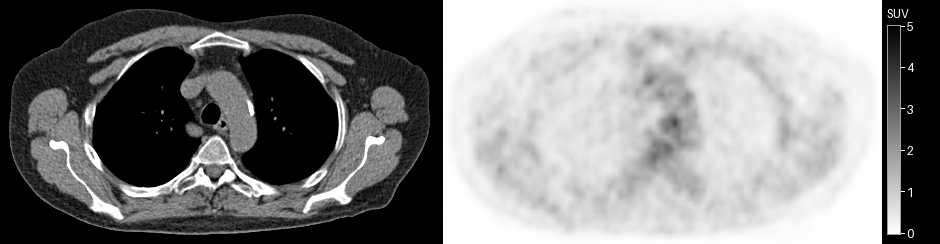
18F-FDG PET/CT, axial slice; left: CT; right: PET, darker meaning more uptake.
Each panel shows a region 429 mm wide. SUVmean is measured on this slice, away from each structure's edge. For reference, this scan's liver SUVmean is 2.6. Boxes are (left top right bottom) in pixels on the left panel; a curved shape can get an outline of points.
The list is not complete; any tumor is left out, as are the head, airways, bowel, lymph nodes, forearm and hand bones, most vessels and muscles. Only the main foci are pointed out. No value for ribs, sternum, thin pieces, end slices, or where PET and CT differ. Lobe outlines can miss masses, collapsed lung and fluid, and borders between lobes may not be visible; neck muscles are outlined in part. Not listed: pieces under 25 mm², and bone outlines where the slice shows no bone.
Thoracic level.
The left lower lobe is at (243 153 315 183), SUVmean about 0.6, well below the liver. Right lower lobe, (122 152 191 186), SUVmean about 0.6, well below the liver. The left upper lobe is at (243 52 338 168), SUVmean about 0.6, well below the liver. Right upper lobe, (94 49 199 177), SUVmean about 0.6, well below the liver. The aorta is at (208 70 256 151), SUVmean about 1.8, below the liver. The left deep back muscles are at (217 189 251 211), SUVmean about 0.8. Right deep back muscles (172 187 208 211): SUVmean about 1.0. Left scapula at outline 369,136 381,136 383,141 368,148 363,164 348,180 345,193 349,200 341,202 332,197 320,199 304,210 312,196 335,188 358,167. The right scapula is at outline 51,141 66,143 71,169 98,198 117,207 121,217 92,207 92,197 69,169 65,151 53,148. The sternum is at (192 32 247 48). The vertebrae (parts of two levels) are at (197 136 230 163) and outline 199,169 204,172 213,186 199,183 185,189 181,194 175,192 177,184 186,178 194,177 and (219 170 233 183) and (232 184 251 196), SUVmean about 2.3. Right ribs: (117 52 145 79) and (85 106 94 125) and (85 144 102 169) and outline 194,158 197,162 194,170 168,192 154,196 132,196 123,189 156,187 168,183 185,171. Left ribs: (300 58 324 83) and (336 114 344 151) and outline 233,162 244,175 270,187 274,192 258,193 254,191 246,181 235,173 232,168 and (302 170 325 186).